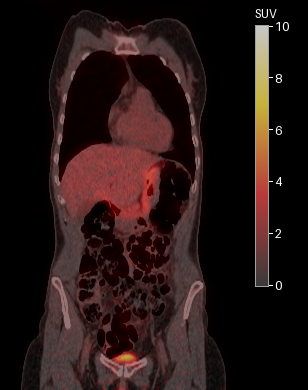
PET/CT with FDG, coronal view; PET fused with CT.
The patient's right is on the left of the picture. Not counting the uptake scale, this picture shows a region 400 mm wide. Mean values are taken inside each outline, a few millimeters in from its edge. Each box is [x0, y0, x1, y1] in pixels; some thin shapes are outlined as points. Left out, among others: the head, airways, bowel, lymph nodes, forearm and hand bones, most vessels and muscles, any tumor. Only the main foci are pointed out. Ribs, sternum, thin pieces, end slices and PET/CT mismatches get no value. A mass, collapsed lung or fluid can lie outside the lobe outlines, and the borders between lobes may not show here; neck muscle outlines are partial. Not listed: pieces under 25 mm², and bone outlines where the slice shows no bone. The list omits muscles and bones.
The plane lies in the front part of the trunk.
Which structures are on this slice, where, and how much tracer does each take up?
[{"structure": "urinary bladder", "location": "[115, 354, 135, 363]", "uptake": "peak SUV 6.6 in this picture"}, {"structure": "gallbladder", "location": "[77, 201, 94, 220]", "uptake": "SUVmean 1.6, below the liver"}, {"structure": "liver", "location": "[61, 144, 159, 218]", "uptake": "SUVmean 2.1"}, {"structure": "left lower lobe", "location": "[163, 137, 194, 179]", "uptake": "SUVmean 0.4, well below the liver"}, {"structure": "right lower lobe", "location": "outline 63,135 82,135 83,137 99,139 100,141 99,143 90,143 75,153 67,161 59,179 59,156", "uptake": "SUVmean 0.4, well below the liver"}, {"structure": "right middle lobe", "location": "[63, 97, 114, 141]", "uptake": "SUVmean 0.3, well below the liver"}, {"structure": "left upper lobe", "location": "[129, 56, 189, 145]", "uptake": "SUVmean 0.3, well below the liver"}, {"structure": "right upper lobe", "location": "[68, 52, 126, 98]", "uptake": "SUVmean 0.3, well below the liver"}, {"structure": "pancreas", "location": "[131, 204, 137, 209]"}, {"structure": "stomach", "location": "[119, 169, 160, 231]", "uptake": "SUVmean 2.2; within 1 cm of its outline or inside it: peak SUV 4.2 in this picture"}, {"structure": "myocardium", "location": "outline 152,111 165,114 170,118 173,126 173,138 170,147 162,153 150,149 142,130 144,116", "uptake": "SUVmean 1.7, below the liver"}, {"structure": "right atrium", "location": "[106, 101, 119, 128]", "uptake": "SUVmean 1.0, below the liver"}, {"structure": "left ventricle", "location": "[150, 116, 170, 149]", "uptake": "SUVmean 1.6, below the liver"}, {"structure": "right ventricle", "location": "[117, 90, 154, 149]", "uptake": "SUVmean 1.5, below the liver"}, {"structure": "left external iliac or femoral artery", "location": "[158, 339, 166, 363]"}, {"structure": "right external iliac or femoral artery", "location": "[81, 337, 88, 363]"}, {"structure": "left femoral vein", "location": "[158, 352, 162, 363]"}, {"structure": "right femoral vein", "location": "[84, 345, 89, 363]"}, {"structure": "pulmonary artery", "location": "[138, 88, 146, 91]"}]